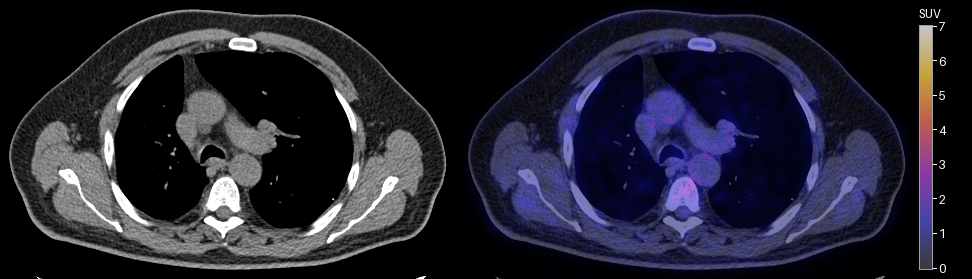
PET/CT with FDG, axial view; left: CT; right: fused PET/CT.
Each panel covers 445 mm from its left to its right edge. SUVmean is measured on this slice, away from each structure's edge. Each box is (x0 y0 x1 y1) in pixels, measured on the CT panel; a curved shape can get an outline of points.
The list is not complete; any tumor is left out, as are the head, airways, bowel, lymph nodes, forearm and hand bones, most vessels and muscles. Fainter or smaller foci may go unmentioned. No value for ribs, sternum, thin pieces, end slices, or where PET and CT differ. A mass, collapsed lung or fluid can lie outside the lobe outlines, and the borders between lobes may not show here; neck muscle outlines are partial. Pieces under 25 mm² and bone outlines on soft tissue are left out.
The slice passes through the chest.
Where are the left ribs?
At (336 92 355 131) and (349 164 357 189) and (304 206 340 235).
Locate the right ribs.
At (116 78 140 111) and (106 133 112 168) and outline 113,184 131,204 135,214 149,225 133,219 122,208 116,199.
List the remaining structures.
Right upper lobe: (116 56 206 219); SUVmean about 0.5
Right scapula: outline 64,169 69,169 75,174 83,196 106,219 117,222 121,230 101,217 86,203 77,186 60,175 59,172
Left upper lobe: (196 52 352 175); SUVmean about 0.4
Left lower lobe: (250 158 346 226); SUVmean about 0.4
Right deep back muscles: (183 226 218 245); SUVmean about 0.6
Left scapula: outline 391,176 397,179 392,189 361,219 328,241 332,234 343,230 371,206 379,196 385,180
Left deep back muscles: (229 227 262 248); SUVmean about 0.7
Pulmonary artery: (226 115 268 152); SUVmean about 1.4
Vertebra: (207 178 238 211) and (204 216 243 235); SUVmean about 1.8
Sternum: (229 37 255 51)
Aorta: (189 90 226 123) and (229 153 262 186); SUVmean about 1.4